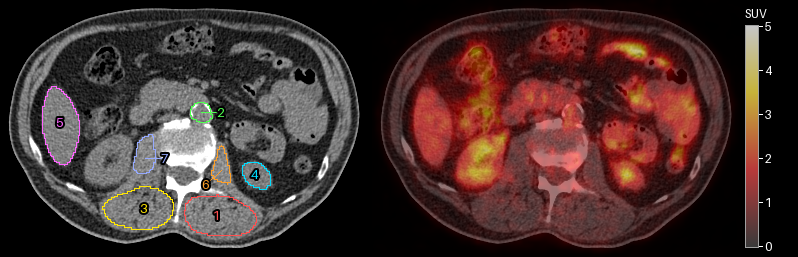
18F-FDG PET/CT, axial view; left: CT; right: fused PET/CT.
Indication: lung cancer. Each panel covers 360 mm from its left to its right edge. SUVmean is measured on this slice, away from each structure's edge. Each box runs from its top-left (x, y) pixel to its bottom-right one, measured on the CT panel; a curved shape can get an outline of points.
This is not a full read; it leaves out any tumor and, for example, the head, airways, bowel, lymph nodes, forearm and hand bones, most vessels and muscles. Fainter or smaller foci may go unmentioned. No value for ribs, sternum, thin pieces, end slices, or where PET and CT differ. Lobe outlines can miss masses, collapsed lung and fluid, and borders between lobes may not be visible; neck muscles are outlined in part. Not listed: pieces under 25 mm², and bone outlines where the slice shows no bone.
Abdomen.
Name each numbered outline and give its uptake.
1: left deep back muscles, SUVmean 0.5
2: aorta, SUVmean 1.8
3: right deep back muscles, SUVmean 0.5
4: left kidney, SUVmean 2.6
5: liver, SUVmean 1.8
6: left psoas, SUVmean 0.6
7: right psoas, SUVmean 0.6
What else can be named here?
Right kidney: (84, 134) to (132, 185); SUVmean 2.7
Pancreas: (142, 79) to (180, 107); SUVmean 1.6
Vertebrae (parts of two levels): (163, 119) to (190, 129) and (162, 148) to (214, 172) and outline (166, 178) (173, 179) (180, 187) (202, 179) (213, 190) (189, 190) (182, 196) (177, 210) (177, 191) (166, 187) (168, 181) and (174, 214) to (177, 221)
Right ribs: (30, 137) to (41, 161) and (67, 183) to (81, 190)
Left ribs: (319, 156) to (327, 178) and (284, 196) to (295, 202)